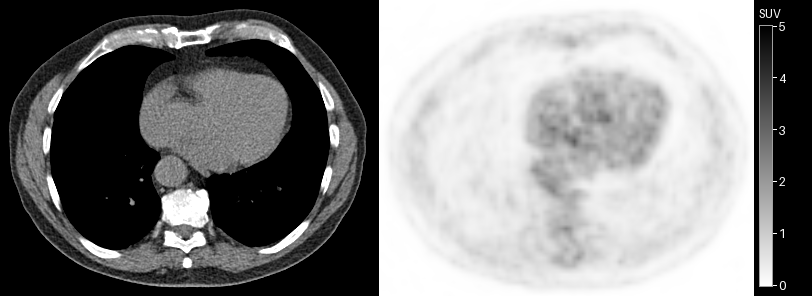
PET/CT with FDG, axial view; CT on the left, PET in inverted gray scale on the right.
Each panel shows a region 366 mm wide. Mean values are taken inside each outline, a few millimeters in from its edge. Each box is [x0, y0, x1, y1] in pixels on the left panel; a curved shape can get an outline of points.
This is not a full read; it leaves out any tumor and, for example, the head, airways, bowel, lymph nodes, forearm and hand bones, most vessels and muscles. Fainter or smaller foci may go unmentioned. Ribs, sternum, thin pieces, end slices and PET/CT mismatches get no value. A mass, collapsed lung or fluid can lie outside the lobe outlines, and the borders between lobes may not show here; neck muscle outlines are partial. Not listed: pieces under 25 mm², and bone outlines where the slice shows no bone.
The slice passes through the chest.
| Structure | Location | Uptake |
|---|---|---|
| left lower lobe | [207, 125, 329, 245] | SUVmean about 0.4 |
| right lower lobe | [51, 124, 159, 248] | SUVmean about 0.4 |
| right middle lobe | [54, 47, 172, 138] | SUVmean about 0.3 |
| left upper lobe | outline 253,39 281,47 300,62 320,93 326,126 314,124 290,131 293,99 287,87 263,60 247,54 207,54 208,50 222,45 | SUVmean about 0.2 |
| myocardium | outline 254,75 270,76 286,87 289,117 283,137 269,157 252,166 237,166 236,159 258,152 273,134 280,112 279,95 270,84 256,83 226,117 217,117 213,110 237,85 | SUVmean about 1.5 |
| left atrium | [177, 138, 233, 169] | SUVmean about 1.6 |
| right atrium | [137, 85, 172, 148] | SUVmean about 1.2 |
| left ventricle | [205, 84, 279, 160] | SUVmean about 1.6 |
| right ventricle | [182, 65, 253, 109] | SUVmean about 1.3 |
| aorta | [154, 156, 187, 186] and [171, 102, 204, 132] | SUVmean about 1.6 |
| left deep back muscles | [193, 249, 246, 268] | SUVmean about 0.8 |
| right deep back muscles | [128, 249, 181, 268] | SUVmean about 0.8 |
| sternum | [176, 30, 209, 47] | - |
| vertebrae (parts of two levels) | [164, 196, 207, 226] and [164, 235, 204, 251] and [184, 258, 190, 266] | SUVmean about 1.1 |
| right ribs | [79, 43, 108, 69] and [49, 90, 61, 112] and [43, 129, 50, 154] and [48, 176, 59, 208] and [82, 239, 120, 257] | - |
| left ribs | [279, 38, 293, 52] and [320, 84, 332, 110] and [330, 125, 337, 146] and [321, 167, 330, 191] and outline 306,221 305,228 287,245 273,252 260,252 282,241 | - |